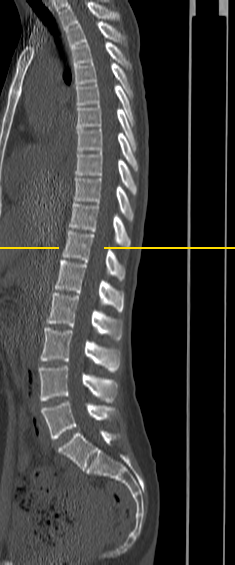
Sagittal CT along the spine; the yellow line, broken over the vertebra, marks the level of the next picture.
The line runs through the body of T12.
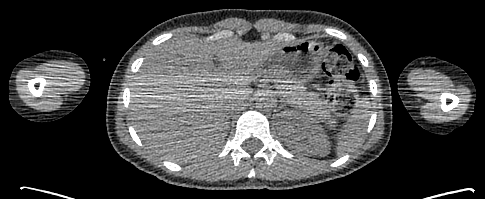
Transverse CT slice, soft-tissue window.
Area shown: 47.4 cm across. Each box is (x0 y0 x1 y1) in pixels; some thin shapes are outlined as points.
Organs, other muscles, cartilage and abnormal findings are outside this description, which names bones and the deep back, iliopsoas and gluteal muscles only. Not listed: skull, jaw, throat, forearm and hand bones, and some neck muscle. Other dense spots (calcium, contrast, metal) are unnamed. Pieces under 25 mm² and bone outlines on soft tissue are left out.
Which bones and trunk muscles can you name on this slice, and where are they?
Part of T11: (249 170 254 176). The T12 vertebra is at (232 111 274 164). Left 7th rib: (327 30 345 38). The left 8th rib is at (358 54 368 66). Left 9th rib at (370 80 376 93). Left 10th rib: (367 114 376 130). Left 11th rib: (330 156 346 166). Left 12th rib at (273 141 291 157). The right 7th rib is at (153 34 171 44). Right 8th rib at (132 59 142 72). Right 9th rib at (124 90 128 106). Right 10th rib at (130 128 140 144). The right 11th rib is at (164 162 180 170). Right 12th rib: (220 141 232 155). Left humerus at (440 93 458 111). The right humerus is at (28 77 45 96). Left deep back muscles: (258 159 317 180). The right deep back muscles are at (198 159 248 176).